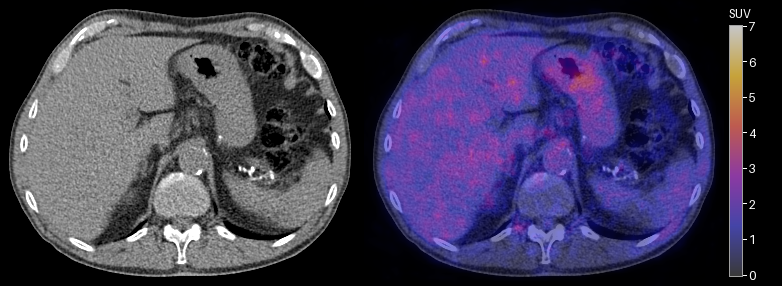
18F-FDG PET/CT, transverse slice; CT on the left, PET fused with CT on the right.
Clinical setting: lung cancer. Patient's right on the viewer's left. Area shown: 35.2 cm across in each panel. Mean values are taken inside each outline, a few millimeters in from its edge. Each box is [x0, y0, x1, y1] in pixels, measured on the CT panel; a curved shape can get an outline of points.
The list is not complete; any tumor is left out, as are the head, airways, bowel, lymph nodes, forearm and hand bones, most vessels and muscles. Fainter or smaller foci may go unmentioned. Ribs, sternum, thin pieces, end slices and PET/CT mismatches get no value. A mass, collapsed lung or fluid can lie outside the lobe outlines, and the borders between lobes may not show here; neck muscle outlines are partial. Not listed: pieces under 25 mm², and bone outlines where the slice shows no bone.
Abdomen.
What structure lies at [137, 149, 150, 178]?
Right adrenal gland.
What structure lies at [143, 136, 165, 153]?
Inferior vena cava.
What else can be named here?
Left deep back muscles: [190, 234, 266, 265]; SUVmean 0.7
Left ribs: [327, 100, 335, 115] and [333, 132, 338, 147] and [327, 183, 336, 204] and [216, 226, 235, 239] and [274, 234, 295, 245]
Right deep back muscles: [105, 237, 173, 265]; SUVmean 0.8
Pancreas: [186, 109, 196, 116]
Portal and splenic vein: [126, 116, 136, 127]
Right ribs: [29, 100, 36, 116] and [20, 134, 27, 150] and [26, 191, 36, 210] and [126, 228, 147, 241] and [69, 237, 92, 250]
Stomach: [174, 45, 255, 147]; SUVmean 2.4, above the liver
Aorta: [179, 146, 207, 171]; SUVmean 2.0, similar to the liver
Left lower lobe: [230, 226, 250, 236]
Liver: [26, 36, 196, 239]; SUVmean 2.0
Spleen: [226, 149, 330, 225]; SUVmean 1.6, below the liver
Right kidney: [125, 191, 135, 202]
Vertebrae (parts of two levels): [163, 172, 182, 184] and [163, 225, 170, 235] and [193, 225, 199, 232] and [166, 229, 198, 262]; SUVmean 1.1